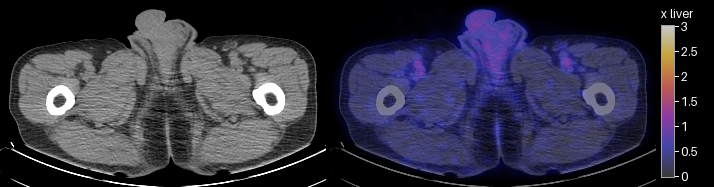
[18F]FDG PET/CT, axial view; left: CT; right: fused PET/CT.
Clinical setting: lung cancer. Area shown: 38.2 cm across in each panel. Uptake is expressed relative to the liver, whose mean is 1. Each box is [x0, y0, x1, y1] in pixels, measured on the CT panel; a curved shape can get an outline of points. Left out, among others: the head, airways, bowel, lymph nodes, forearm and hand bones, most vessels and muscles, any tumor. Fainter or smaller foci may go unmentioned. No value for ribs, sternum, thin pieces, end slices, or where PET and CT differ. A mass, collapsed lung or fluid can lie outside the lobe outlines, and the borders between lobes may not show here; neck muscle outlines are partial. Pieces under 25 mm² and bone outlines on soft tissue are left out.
Level of the upper thighs, below the pelvic bones.
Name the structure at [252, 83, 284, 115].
Left femur, about 0.2 x liver.
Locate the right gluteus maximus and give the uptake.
At [52, 124, 136, 162]; about 0.3 x liver.
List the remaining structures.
Right femur: [46, 85, 74, 115]; about 0.2 x liver
Left gluteus maximus: [203, 122, 277, 161]; about 0.2 x liver